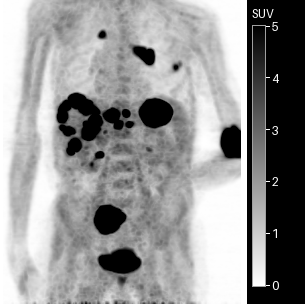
FDG PET of the trunk, maximum intensity projection, seen from the front, from the shoulders to the upper thighs; darker means more uptake.
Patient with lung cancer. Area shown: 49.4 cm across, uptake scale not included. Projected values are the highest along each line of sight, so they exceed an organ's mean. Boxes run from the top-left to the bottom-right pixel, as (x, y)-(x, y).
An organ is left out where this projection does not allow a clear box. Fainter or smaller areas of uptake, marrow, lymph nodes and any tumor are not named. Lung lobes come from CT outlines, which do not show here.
From top to bottom:
- Left kidney: (138, 122)-(168, 169); SUV up to 4.1 here
- Right kidney: (70, 135)-(104, 175); peak above the display maximum of SUV 5
- Bladder: (96, 245)-(142, 276); peak above the display maximum of SUV 5
A focus of increased uptake lies over the liver, at (80, 125)-(100, 141); peak above the display maximum of SUV 5. Focal uptake in the left lung field, in or next to the lower lobe of the left lung, at (131, 45)-(154, 66): peak above the display maximum of SUV 5. Increased uptake over the liver covers (78, 98)-(102, 126) (peak above the display maximum of SUV 5). An area of increased uptake lies in the left arm or shoulder, covering (219, 125)-(240, 159); peak above the display maximum of SUV 5. An area of increased uptake lies over the liver, covering (55, 93)-(85, 123); peak above the display maximum of SUV 5. Focal uptake over the liver, at (113, 120)-(123, 129): peak above the display maximum of SUV 5.
Further increased uptake at (118, 276)-(125, 283) (SUV up to 4.6 here) lies outside the named organs, though on this projection it may overlap them.